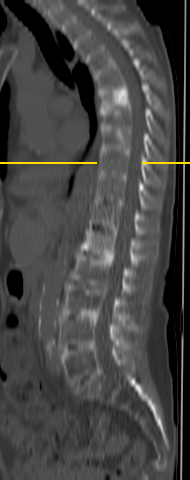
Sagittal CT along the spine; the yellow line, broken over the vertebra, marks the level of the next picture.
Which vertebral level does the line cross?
The line runs through the body of T10.
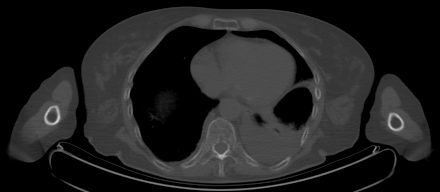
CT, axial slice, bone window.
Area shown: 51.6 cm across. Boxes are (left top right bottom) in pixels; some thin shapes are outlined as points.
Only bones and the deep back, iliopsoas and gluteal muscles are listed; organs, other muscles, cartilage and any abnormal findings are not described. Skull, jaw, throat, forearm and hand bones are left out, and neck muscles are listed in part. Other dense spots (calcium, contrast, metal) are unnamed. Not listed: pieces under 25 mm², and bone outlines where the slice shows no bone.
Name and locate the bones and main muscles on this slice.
Labeled structures:
Part of T9: (219 162 223 175)
T10 vertebra: (199 118 242 164)
Left 4th rib: (291 43 303 56)
Left 5th rib: (313 72 319 83)
Left 6th rib: (315 89 320 99)
Left 7th rib: (312 106 317 117)
Left 8th rib: (301 128 308 144)
Left 9th rib: (270 157 289 170)
Left 10th rib: (236 144 256 166)
Right 4th rib: (146 40 159 54)
Right 5th rib: (129 70 134 81)
Right 6th rib: (124 88 129 99)
Right 7th rib: (128 105 131 117)
Right 8th rib: (135 127 142 144)
Right 9th rib: (153 160 170 170)
Right 10th rib: (182 143 206 167)
Sternum: (213 18 239 29)
Left humerus: (387 112 403 130)
Right humerus: (44 104 61 125)
Left deep back muscles: (225 160 256 173)
Right deep back muscles: (188 160 217 174)